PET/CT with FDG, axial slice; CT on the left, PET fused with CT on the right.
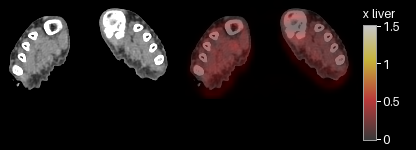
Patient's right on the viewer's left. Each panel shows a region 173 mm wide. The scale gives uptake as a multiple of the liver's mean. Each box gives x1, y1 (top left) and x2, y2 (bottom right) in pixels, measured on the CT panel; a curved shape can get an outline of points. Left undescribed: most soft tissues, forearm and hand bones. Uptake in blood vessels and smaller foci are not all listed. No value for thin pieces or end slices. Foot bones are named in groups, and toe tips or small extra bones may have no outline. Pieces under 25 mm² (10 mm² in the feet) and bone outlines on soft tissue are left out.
Ankle or foot level.
[{"structure": "left metatarsal bones", "location": "x1=104 y1=11 x2=125 y2=37 and x1=154 y1=54 x2=163 y2=64 and x1=142 y1=32 x2=150 y2=41 and x1=133 y1=24 x2=142 y2=31 and x1=149 y1=43 x2=156 y2=52", "uptake": "mean uptake 0.1 times the liver's"}, {"structure": "right metatarsal bones", "location": "x1=44 y1=19 x2=61 y2=35 and x1=13 y1=65 x2=22 y2=75 and x1=29 y1=31 x2=37 y2=39 and x1=18 y1=53 x2=25 y2=61 and x1=22 y1=42 x2=29 y2=50", "uptake": "mean uptake 0.2 times the liver's"}]